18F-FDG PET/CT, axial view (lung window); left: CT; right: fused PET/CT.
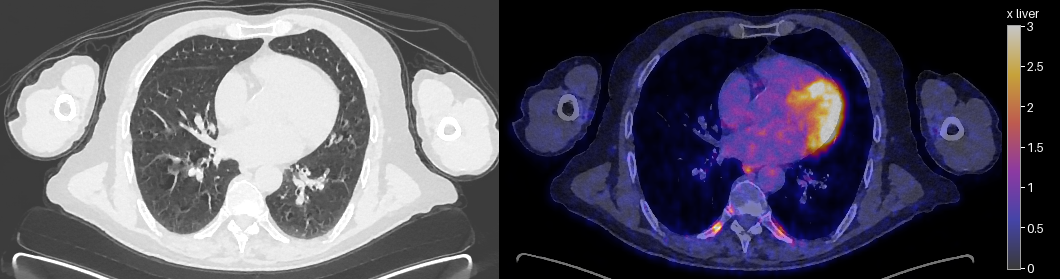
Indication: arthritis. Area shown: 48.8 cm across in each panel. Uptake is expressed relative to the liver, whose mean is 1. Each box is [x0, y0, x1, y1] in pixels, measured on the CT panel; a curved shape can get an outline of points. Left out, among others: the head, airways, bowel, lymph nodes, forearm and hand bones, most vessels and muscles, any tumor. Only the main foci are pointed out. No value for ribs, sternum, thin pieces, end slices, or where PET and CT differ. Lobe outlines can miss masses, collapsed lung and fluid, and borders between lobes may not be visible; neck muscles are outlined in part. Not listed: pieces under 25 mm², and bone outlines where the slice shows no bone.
Thoracic level.
[{"structure": "left lower lobe", "location": "[266, 157, 362, 239]", "uptake": "mean uptake 0.3 times the liver's"}, {"structure": "right lower lobe", "location": "[131, 144, 239, 233]", "uptake": "mean uptake 0.2 times the liver's"}, {"structure": "right middle lobe", "location": "[130, 38, 262, 146]", "uptake": "mean uptake 0.2 times the liver's"}, {"structure": "left upper lobe", "location": "outline 311,28 322,31 337,45 361,79 370,114 370,136 362,163 344,156 308,156 334,130 342,110 342,88 318,63 272,49 269,42 277,36 294,35", "uptake": "mean uptake 0.2 times the liver's"}, {"structure": "right upper lobe", "location": "outline 193,35 233,40 206,50 193,60 143,78 168,48", "uptake": "mean uptake 0.1 times the liver's"}, {"structure": "myocardium", "location": "[284, 77, 338, 144]", "uptake": "mean uptake 2.8 times the liver's"}, {"structure": "left atrium", "location": "[225, 125, 300, 162]", "uptake": "mean uptake 1.0 times the liver's"}, {"structure": "right atrium", "location": "[215, 72, 247, 125]", "uptake": "mean uptake 0.8 times the liver's"}, {"structure": "left ventricle", "location": "[282, 94, 324, 130]", "uptake": "mean uptake 2.1 times the liver's"}, {"structure": "right ventricle", "location": "[253, 55, 317, 96]", "uptake": "mean uptake 0.9 times the liver's"}, {"structure": "aorta", "location": "[248, 91, 276, 121] and [256, 165, 282, 192]", "uptake": "mean uptake 0.9 times the liver's"}, {"structure": "left deep back muscles", "location": "[247, 239, 292, 258]", "uptake": "mean uptake 0.4 times the liver's"}, {"structure": "right deep back muscles", "location": "[196, 236, 235, 256]", "uptake": "mean uptake 0.4 times the liver's"}, {"structure": "left humerus", "location": "[438, 116, 462, 140]", "uptake": "mean uptake 0.3 times the liver's"}, {"structure": "right humerus", "location": "[54, 93, 75, 120]", "uptake": "mean uptake 0.1 times the liver's"}, {"structure": "sternum", "location": "[240, 22, 277, 36]"}, {"structure": "vertebrae (parts of two levels)", "location": "[226, 180, 262, 213] and [228, 219, 239, 232] and [246, 222, 258, 232] and [237, 236, 245, 253]"}, {"structure": "right ribs", "location": "[134, 57, 153, 87] and [122, 114, 129, 138] and [125, 152, 133, 182] and [138, 202, 161, 236] and [192, 210, 225, 239]"}, {"structure": "left ribs", "location": "[348, 54, 366, 87] and [370, 117, 377, 142] and [361, 160, 369, 188] and [322, 205, 352, 242] and [260, 213, 290, 244]"}]
There is a focus of increased uptake at the edge of a right rib (peak above 3 times the liver's mean, the top of the scale), at [209, 222, 218, 231].